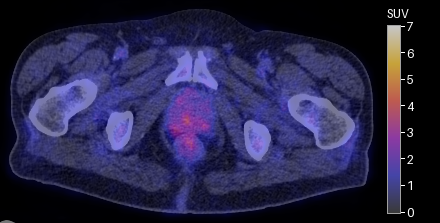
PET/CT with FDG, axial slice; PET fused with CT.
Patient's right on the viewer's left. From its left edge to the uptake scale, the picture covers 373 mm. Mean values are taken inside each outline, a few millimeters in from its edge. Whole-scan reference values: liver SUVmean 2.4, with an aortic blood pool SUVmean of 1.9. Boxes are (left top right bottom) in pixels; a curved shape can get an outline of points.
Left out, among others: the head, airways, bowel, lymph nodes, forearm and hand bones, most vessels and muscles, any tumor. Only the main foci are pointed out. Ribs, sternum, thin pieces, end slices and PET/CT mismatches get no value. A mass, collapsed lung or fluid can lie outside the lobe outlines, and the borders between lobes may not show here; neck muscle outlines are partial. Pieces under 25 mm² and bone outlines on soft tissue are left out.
Pelvic level.
| Structure | Location | Uptake |
|---|---|---|
| right femoral artery | (115 47 121 54) | - |
| left gluteus maximus | (206 149 342 193) | SUVmean about 0.7 |
| right gluteus maximus | (35 138 167 190) | SUVmean about 0.7 |
| left iliopsoas | (277 64 310 88) | SUVmean about 0.8 |
| right iliopsoas | (72 49 107 71) | SUVmean about 0.8 |
| left ischium | (245 120 270 160) | SUVmean about 1.4 |
| left pubic bone | (194 52 216 89) | SUVmean about 1.3 |
| right ischium | (106 110 131 149) | SUVmean about 1.4 |
| right pubic body | (165 50 191 85) | SUVmean about 1.6 |
| left femur | (286 93 354 149) | SUVmean about 0.9 |
| right femur | (29 77 98 136) | SUVmean about 0.9 |